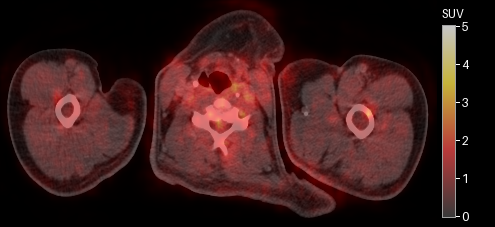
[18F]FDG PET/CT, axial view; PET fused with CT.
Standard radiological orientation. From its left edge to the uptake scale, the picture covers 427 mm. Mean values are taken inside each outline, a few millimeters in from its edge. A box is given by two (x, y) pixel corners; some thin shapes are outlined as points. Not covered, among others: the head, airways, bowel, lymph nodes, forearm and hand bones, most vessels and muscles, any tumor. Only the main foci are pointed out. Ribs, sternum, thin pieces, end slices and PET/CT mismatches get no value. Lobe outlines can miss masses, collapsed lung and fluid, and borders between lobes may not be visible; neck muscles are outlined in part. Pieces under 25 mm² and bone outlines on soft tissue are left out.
Level of the middle cervical spine.
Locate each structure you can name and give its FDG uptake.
[{"structure": "left humerus", "location": "(346, 104)-(373, 139)", "uptake": "SUVmean 1.1"}, {"structure": "right humerus", "location": "(56, 95)-(79, 128)", "uptake": "SUVmean 1.1"}, {"structure": "cervical vertebrae (parts of two levels)", "location": "(215, 99)-(229, 105) and outline (207, 106) (221, 116) (231, 113) (233, 108) (237, 108) (238, 119) (249, 116) (245, 129) (233, 129) (223, 139) (226, 153) (218, 145) (213, 147) (215, 139) (208, 129) (193, 122) (195, 113) (206, 115)"}]